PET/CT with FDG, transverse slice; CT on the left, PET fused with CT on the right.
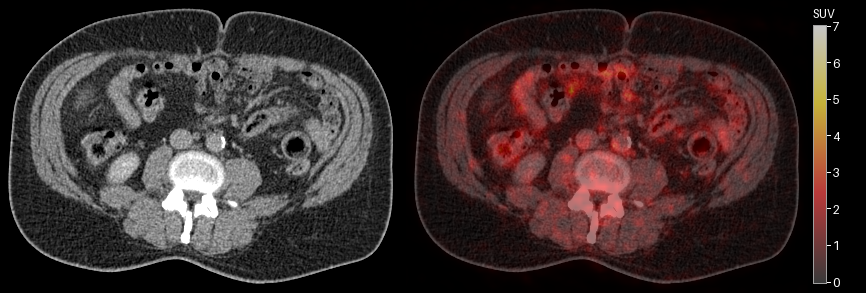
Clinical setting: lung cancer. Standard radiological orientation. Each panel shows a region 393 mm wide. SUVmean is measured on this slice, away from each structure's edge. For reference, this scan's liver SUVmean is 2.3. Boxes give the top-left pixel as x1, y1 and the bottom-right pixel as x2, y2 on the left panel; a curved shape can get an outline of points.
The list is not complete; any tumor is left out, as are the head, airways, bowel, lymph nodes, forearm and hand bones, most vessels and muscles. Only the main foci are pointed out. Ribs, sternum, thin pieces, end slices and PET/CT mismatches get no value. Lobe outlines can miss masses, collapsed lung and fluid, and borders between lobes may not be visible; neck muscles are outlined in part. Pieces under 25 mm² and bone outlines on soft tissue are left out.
The slice passes through the abdomen.
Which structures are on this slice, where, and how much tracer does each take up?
The right kidney is at x1=108 y1=153 x2=139 y2=181. Aorta, x1=206 y1=133 x2=224 y2=151, mean SUV 1.5, below the liver. IVC x1=169 y1=129 x2=191 y2=148: mean SUV 1.7, below the liver. The left paraspinal muscles are at x1=195 y1=209 x2=254 y2=252, mean SUV 0.9. Right paraspinal muscles x1=126 y1=201 x2=181 y2=245: mean SUV 1.0. Left psoas muscle, x1=226 y1=159 x2=258 y2=197, mean SUV 1.0. Right psoas muscle, x1=143 y1=146 x2=170 y2=187, mean SUV 1.4. The vertebrae (parts of two levels) are at x1=162 y1=153 x2=222 y2=217 and x1=169 y1=199 x2=185 y2=215 and x1=226 y1=201 x2=236 y2=206 and x1=195 y1=204 x2=210 y2=215 and x1=182 y1=212 x2=191 y2=241.